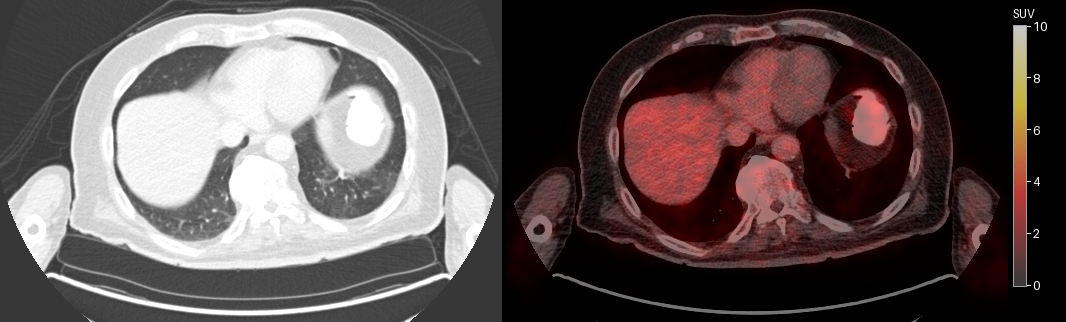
[18F]FDG PET/CT, axial view (lung window); left: CT; right: fused PET/CT.
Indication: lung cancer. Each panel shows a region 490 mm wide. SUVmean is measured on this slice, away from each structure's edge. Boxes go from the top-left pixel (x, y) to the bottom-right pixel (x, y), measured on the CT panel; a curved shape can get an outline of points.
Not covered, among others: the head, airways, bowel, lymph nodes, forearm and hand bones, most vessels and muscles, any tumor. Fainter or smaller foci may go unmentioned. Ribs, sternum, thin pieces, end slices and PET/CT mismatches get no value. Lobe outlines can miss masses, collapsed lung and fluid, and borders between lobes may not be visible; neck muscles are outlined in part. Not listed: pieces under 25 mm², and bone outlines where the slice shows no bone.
Lower chest and upper abdomen.
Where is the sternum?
At (231, 26) to (268, 42).
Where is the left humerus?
At (467, 224) to (480, 246).
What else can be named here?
Right ribs: (114, 70) to (134, 97) and (103, 129) to (113, 160) and (115, 189) to (133, 217) and outline (244, 201) (251, 205) (252, 211) (246, 218) (241, 231) (231, 239) (225, 239) (225, 235) (240, 215) and outline (157, 235) (201, 251) (201, 253) (194, 256) (166, 248) (154, 239)
Stomach: (323, 126) to (328, 139)
Right atrium: (211, 90) to (256, 123); SUVmean about 2.1
Left upper lobe: outline (292, 37) (328, 41) (351, 50) (376, 64) (391, 85) (355, 86) (323, 102) (337, 64) (324, 46); SUVmean about 0.6
Right lower lobe: outline (117, 114) (117, 168) (135, 195) (157, 206) (177, 206) (190, 200) (202, 188) (217, 150) (237, 146) (243, 138) (248, 138) (247, 145) (234, 157) (228, 178) (228, 193) (236, 213) (225, 230) (199, 242) (175, 239) (161, 233) (135, 210) (115, 173) (112, 115); SUVmean about 0.9
Myocardium: outline (298, 44) (313, 47) (321, 55) (325, 64) (324, 93) (310, 114) (286, 122) (263, 108) (263, 90) (275, 63) (286, 50); SUVmean about 1.3
Liver: (118, 95) to (216, 203); SUVmean about 2.8
Right humerus: (20, 215) to (45, 243); SUVmean about 0.6
Left ribs: (332, 32) to (345, 45) and (379, 60) to (396, 85) and (403, 106) to (413, 129) and (403, 149) to (413, 177) and (368, 194) to (401, 225) and (311, 214) to (344, 230)
Left deep back muscles: (282, 220) to (319, 239); SUVmean about 0.9
Aorta: (265, 135) to (293, 160); SUVmean about 2.2
Right deep back muscles: (235, 224) to (273, 246); SUVmean about 1.1
Vertebrae (parts of two levels): (229, 157) to (304, 222) and (271, 218) to (279, 233); SUVmean about 1.8
Left ventricle: (274, 52) to (317, 111); SUVmean about 1.4
Inferior vena cava: (220, 121) to (245, 145); SUVmean about 2.4
Right middle lobe: (114, 46) to (237, 114); SUVmean about 0.4
Right ventricle: (226, 47) to (287, 108); SUVmean about 2.0
Left lower lobe: (291, 86) to (405, 219); SUVmean about 0.7